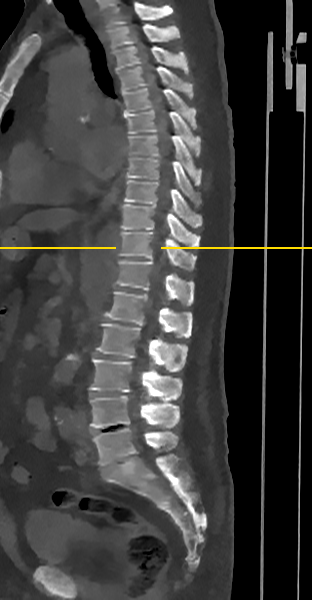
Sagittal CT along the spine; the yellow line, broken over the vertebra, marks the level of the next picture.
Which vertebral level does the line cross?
Level: T11.
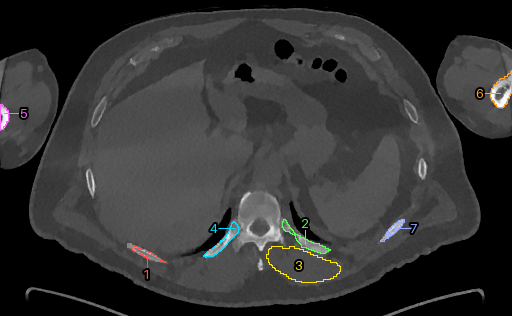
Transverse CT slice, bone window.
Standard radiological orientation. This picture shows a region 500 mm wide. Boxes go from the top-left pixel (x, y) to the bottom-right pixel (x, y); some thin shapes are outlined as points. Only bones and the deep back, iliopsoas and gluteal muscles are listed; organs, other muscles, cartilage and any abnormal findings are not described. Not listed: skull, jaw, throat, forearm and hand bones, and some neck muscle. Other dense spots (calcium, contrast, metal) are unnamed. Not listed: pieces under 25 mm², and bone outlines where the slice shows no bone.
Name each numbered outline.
1: right 10th rib
2: left 11th rib
3: left deep back muscles
4: right 11th rib
5: right humerus
6: left humerus
7: left 10th rib
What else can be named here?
Part of T10: (258, 259) to (262, 270)
T11 vertebra: (232, 191) to (282, 251)
Left 8th rib: (403, 98) to (417, 122)
Left 9th rib: (418, 158) to (425, 177)
Right 8th rib: (91, 95) to (106, 125)
Right 9th rib: (86, 168) to (94, 196)
Right deep back muscles: (183, 246) to (256, 287)